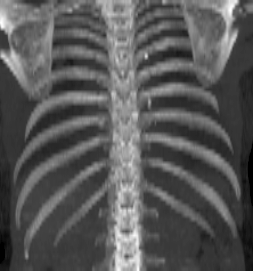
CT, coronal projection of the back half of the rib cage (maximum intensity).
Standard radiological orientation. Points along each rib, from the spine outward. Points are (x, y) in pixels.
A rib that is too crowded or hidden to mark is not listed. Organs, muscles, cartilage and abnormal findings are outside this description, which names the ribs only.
Right 2nd rib: (64, 3)
Right 3rd rib: (87, 10)
Left 3rd rib: (144, 6)
Right 4th rib: (90, 23) (68, 20)
Left 4th rib: (147, 18) (166, 12)
Right 5th rib: (91, 36) (70, 33)
Left 5th rib: (149, 30) (169, 24)
Right 6th rib: (92, 53) (71, 51) (51, 56)
Left 6th rib: (150, 48) (170, 42) (190, 46)
Right 7th rib: (92, 74) (71, 72) (52, 77)
Left 7th rib: (150, 72) (171, 64) (192, 68)
Right 8th rib: (93, 97) (73, 97) (52, 104)
Left 8th rib: (151, 93) (172, 89) (193, 92)
Right 9th rib: (95, 119) (74, 123) (53, 133)
Left 9th rib: (153, 115) (174, 114) (195, 120)
Right 10th rib: (96, 141) (75, 151) (54, 161)
Left 10th rib: (154, 137) (175, 143) (196, 150)
Right 11th rib: (96, 167) (75, 182) (55, 199)
Left 11th rib: (154, 162) (175, 170) (196, 184)
Right 12th rib: (96, 197) (75, 217) (56, 241)
Left 12th rib: (154, 190) (175, 203) (196, 218)